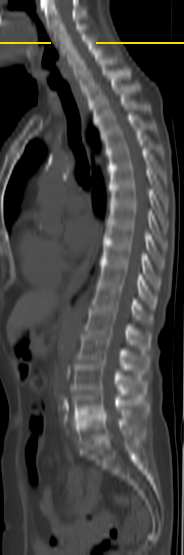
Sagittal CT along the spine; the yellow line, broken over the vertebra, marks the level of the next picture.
The slice is at C4.
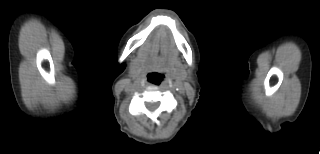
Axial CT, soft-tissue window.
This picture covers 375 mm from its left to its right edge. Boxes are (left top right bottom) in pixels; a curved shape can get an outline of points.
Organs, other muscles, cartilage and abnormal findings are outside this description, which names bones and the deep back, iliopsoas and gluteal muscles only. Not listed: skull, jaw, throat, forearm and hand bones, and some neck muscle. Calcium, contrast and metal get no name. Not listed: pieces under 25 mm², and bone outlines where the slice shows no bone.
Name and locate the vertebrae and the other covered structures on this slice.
C4 vertebra at (130 91 176 122). The part of C5 is at (130 107 139 114). Left humerus at (265 67 282 95). The right humerus is at (37 48 54 83).